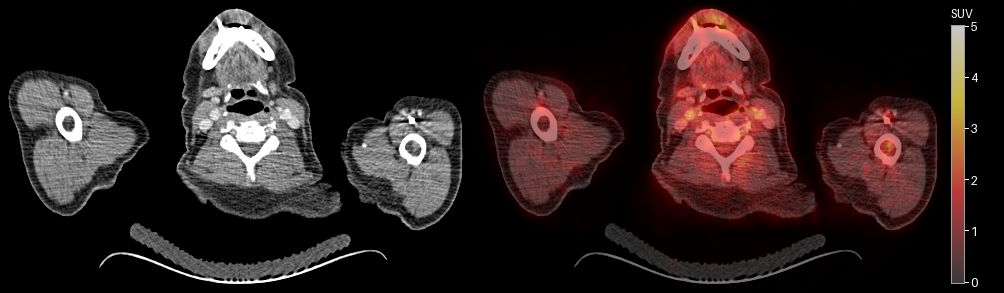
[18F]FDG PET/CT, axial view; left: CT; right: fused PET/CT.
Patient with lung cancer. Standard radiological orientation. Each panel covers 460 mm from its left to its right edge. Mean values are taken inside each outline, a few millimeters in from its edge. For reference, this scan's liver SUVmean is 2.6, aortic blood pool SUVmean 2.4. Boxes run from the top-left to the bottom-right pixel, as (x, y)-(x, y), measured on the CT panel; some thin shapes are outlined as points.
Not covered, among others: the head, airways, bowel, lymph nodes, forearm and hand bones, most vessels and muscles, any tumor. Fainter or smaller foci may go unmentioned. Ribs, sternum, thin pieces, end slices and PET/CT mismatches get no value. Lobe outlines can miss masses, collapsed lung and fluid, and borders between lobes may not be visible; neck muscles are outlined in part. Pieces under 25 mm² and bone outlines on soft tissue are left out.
Level of the middle cervical spine.
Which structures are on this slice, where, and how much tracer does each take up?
| Structure | Location | Uptake |
|---|---|---|
| left deep back muscles (part) | (257, 158)-(281, 183) | SUVmean 1.5 |
| right deep back muscles (part) | (216, 159)-(239, 180) | SUVmean 1.3 |
| left humerus | (400, 133)-(425, 164) | SUVmean 1.8 |
| right humerus | (55, 106)-(81, 141) | SUVmean 1.1 |
| cervical vertebrae (parts of two levels) | (222, 121)-(275, 141) and outline (226, 135) (236, 142) (239, 151) (246, 158) (255, 156) (272, 136) (278, 139) (278, 144) (253, 164) (251, 178) (242, 158) (222, 146) (223, 136) | SUVmean 1.6 |